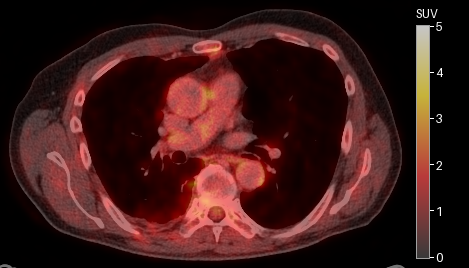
PET/CT with FDG, axial view; PET fused with CT.
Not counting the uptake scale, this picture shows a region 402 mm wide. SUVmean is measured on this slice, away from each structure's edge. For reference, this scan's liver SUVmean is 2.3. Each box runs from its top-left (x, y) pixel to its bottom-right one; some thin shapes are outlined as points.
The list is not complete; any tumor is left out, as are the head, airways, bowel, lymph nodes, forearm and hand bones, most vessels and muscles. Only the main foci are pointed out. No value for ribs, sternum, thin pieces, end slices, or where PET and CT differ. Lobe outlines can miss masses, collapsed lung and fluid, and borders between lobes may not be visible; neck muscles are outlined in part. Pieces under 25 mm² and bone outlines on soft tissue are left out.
Chest.
On this slice:
Lower lobe of the left lung: (241, 154) to (334, 227); mean SUV 0.5, well below the liver
Lower lobe of the right lung: (167, 159) to (203, 223); mean SUV 1.1, below the liver
Upper lobe of the left lung: (227, 40) to (346, 167); mean SUV 0.3, well below the liver
Upper lobe of the right lung: (82, 57) to (206, 226); mean SUV 0.4, well below the liver
Aorta: (168, 77) to (206, 116) and (236, 160) to (264, 189); mean SUV 1.6, below the liver
Pulmonary artery: (165, 74) to (238, 150) and (273, 150) to (280, 156); mean SUV 1.7, below the liver
Left paraspinal muscles: (221, 230) to (254, 249); mean SUV 1.2
Right paraspinal muscles: (171, 228) to (212, 247); mean SUV 1.2
Left scapula: outline (366, 150) (370, 154) (370, 167) (367, 173) (359, 180) (348, 200) (335, 212) (331, 212) (331, 208) (357, 181)
Right scapula: outline (53, 151) (61, 156) (68, 169) (70, 187) (77, 202) (89, 214) (99, 218) (102, 226) (99, 226) (74, 201) (68, 189) (65, 170) (47, 155)
Sternum: (193, 40) to (221, 52)
Vertebrae (parts of two levels): outline (202, 173) (207, 173) (201, 179) (201, 190) (216, 196) (226, 197) (232, 180) (235, 185) (234, 196) (230, 199) (232, 212) (254, 235) (245, 236) (235, 227) (221, 224) (225, 210) (218, 204) (207, 210) (209, 224) (202, 224) (187, 236) (179, 233) (182, 225) (201, 212) (198, 182) and (213, 227) to (221, 239); mean SUV 1.8
Right ribs: (91, 60) to (118, 79) and (74, 91) to (84, 106) and (71, 117) to (81, 132) and (81, 143) to (90, 169) and outline (104, 199) (109, 200) (127, 223) (138, 233) (124, 229) (108, 212) and (187, 201) to (196, 218)
Left ribs: (278, 34) to (307, 46) and (324, 45) to (338, 59) and (345, 76) to (354, 95) and (341, 122) to (351, 153) and outline (332, 187) (331, 198) (314, 223) (292, 235) (276, 236) (300, 224)